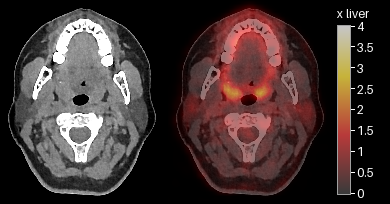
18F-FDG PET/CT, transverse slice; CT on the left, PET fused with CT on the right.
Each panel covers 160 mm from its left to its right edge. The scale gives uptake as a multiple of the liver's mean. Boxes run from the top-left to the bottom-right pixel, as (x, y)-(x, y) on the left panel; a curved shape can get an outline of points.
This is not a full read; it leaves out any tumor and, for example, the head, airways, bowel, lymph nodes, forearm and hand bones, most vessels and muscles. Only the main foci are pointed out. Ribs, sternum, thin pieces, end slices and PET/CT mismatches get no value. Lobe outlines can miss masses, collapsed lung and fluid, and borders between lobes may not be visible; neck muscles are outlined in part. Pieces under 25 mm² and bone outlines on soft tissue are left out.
Level of the upper cervical spine.
Anatomy and uptake:
- Cervical vertebra: (57, 113)-(102, 162); mean uptake 0.8 times the liver's
There is a focus of increased uptake at the level of the upper neck, left of the midline, in front of the spine (peak uptake 2.5 times the liver's mean), at (83, 79)-(101, 98). Focal uptake at the level of the upper neck, right of the midline, in front of the spine, at (54, 69)-(74, 100): peak uptake 2.4 times the liver's mean. There is a focus of increased uptake at the level of the upper neck, over 4 cm in front of the spine (peak uptake 1.5 times the liver's mean), at (100, 67)-(104, 77).